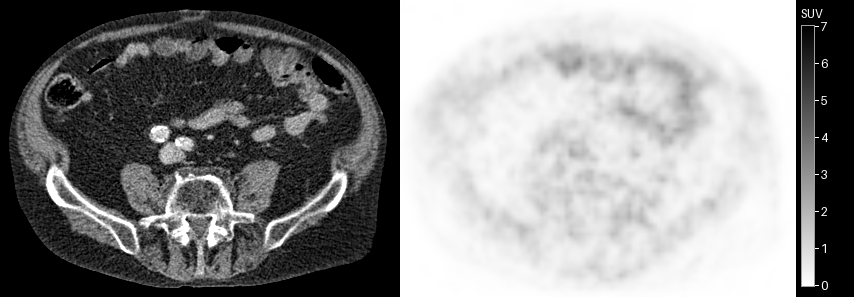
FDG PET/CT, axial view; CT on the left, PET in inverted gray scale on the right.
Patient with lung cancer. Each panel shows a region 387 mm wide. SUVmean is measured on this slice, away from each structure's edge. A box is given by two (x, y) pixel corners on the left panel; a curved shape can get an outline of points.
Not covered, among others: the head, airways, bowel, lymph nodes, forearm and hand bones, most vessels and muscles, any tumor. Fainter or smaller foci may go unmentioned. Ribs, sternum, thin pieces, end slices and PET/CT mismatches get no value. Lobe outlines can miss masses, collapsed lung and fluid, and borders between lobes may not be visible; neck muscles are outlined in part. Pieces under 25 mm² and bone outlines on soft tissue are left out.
Level of the iliac crests.
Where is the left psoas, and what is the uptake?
At (240, 161)-(276, 209); SUVmean about 0.9.
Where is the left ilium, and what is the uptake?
Outline (341, 167) (347, 172) (347, 186) (336, 205) (300, 220) (280, 245) (266, 248) (263, 244) (268, 224) (307, 206) (328, 185) (335, 169); SUVmean about 0.9.
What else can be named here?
Vertebrae (parts of two levels): (141, 175)-(253, 239) and (177, 230)-(188, 245) and (208, 230)-(223, 246) and (197, 250)-(203, 274); SUVmean about 1.1
Right common iliac vein: (160, 146)-(174, 162)
Right gluteus medius: (61, 210)-(116, 246); SUVmean about 0.7
Left deep back muscles: (208, 241)-(260, 277); SUVmean about 0.7
Left common iliac artery: (175, 136)-(193, 149)
Right iliac artery: (149, 126)-(168, 142); SUVmean about 1.3
Right deep back muscles: (141, 238)-(193, 279); SUVmean about 0.6
Right psoas: (123, 164)-(157, 208); SUVmean about 1.0
Right ilium: outline (52, 163) (62, 169) (66, 180) (84, 200) (133, 224) (139, 244) (136, 254) (124, 251) (109, 229) (90, 215) (58, 205) (52, 199) (46, 188) (47, 170); SUVmean about 1.0